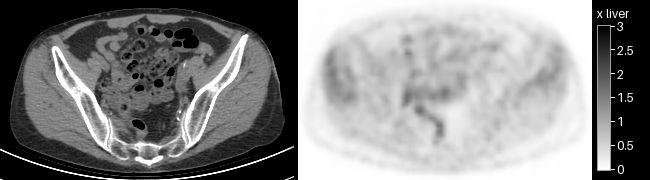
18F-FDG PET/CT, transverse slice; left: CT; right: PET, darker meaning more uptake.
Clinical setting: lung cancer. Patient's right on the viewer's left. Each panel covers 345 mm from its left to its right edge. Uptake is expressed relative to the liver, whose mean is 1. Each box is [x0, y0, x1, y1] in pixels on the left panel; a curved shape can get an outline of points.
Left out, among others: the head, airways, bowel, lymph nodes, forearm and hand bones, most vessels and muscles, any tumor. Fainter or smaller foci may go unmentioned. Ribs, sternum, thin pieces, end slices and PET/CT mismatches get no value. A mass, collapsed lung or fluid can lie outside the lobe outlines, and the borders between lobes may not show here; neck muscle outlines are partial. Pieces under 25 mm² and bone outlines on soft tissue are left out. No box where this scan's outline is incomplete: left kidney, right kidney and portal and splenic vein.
The slice passes through the pelvis.
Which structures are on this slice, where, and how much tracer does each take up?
[{"structure": "left iliac artery", "location": "[182, 61, 186, 67]"}, {"structure": "right iliac artery", "location": "[92, 52, 100, 58]"}, {"structure": "left iliac vein", "location": "[178, 70, 188, 86]"}, {"structure": "right iliac vein", "location": "[100, 58, 108, 70]"}, {"structure": "left gluteus maximus", "location": "outline 252,106 256,107 256,112 247,127 204,150 194,152 213,131 237,119", "uptake": "mean uptake 0.5 times the liver's"}, {"structure": "right gluteus maximus", "location": "outline 30,108 103,149 115,161 101,159 47,135 34,123", "uptake": "mean uptake 0.6 times the liver's"}, {"structure": "left gluteus medius", "location": "outline 258,51 265,55 268,64 262,95 254,104 210,127 211,118 222,100 252,71", "uptake": "mean uptake 0.8 times the liver's"}, {"structure": "right gluteus medius", "location": "outline 34,54 38,58 42,80 82,120 84,131 68,127 30,107 26,95 25,69 28,58", "uptake": "mean uptake 1.0 times the liver's"}, {"structure": "left gluteus minimus", "location": "outline 248,43 254,44 257,49 249,71 235,87 220,97 220,92 238,72 244,47", "uptake": "mean uptake 0.8 times the liver's"}, {"structure": "right gluteus minimus", "location": "outline 42,50 48,53 54,74 73,99 74,106 68,104 47,81 42,69", "uptake": "mean uptake 1.0 times the liver's"}, {"structure": "left iliopsoas", "location": "outline 234,37 238,37 238,41 221,70 208,83 198,87 187,71 189,60 198,57 207,68 210,67 225,53", "uptake": "mean uptake 0.6 times the liver's"}, {"structure": "right iliopsoas", "location": "outline 56,39 78,60 86,62 94,58 100,62 100,70 92,86 87,86 71,69 60,49 54,44", "uptake": "mean uptake 0.8 times the liver's"}, {"structure": "left ilium", "location": "outline 244,35 247,38 235,76 217,94 198,140 188,146 184,127 185,114 197,92 226,66", "uptake": "mean uptake 0.7 times the liver's"}, {"structure": "right ilium", "location": "outline 52,47 60,51 72,72 92,93 105,116 109,133 104,145 96,142 75,99 59,81", "uptake": "mean uptake 0.7 times the liver's"}, {"structure": "sacrum", "location": "outline 182,117 187,147 177,156 169,156 168,149 162,147 159,150 162,158 148,165 135,159 137,151 131,147 126,150 126,159 121,159 108,150 109,120 115,137 128,145 144,142 163,146 180,133 179,119", "uptake": "mean uptake 0.5 times the liver's"}]